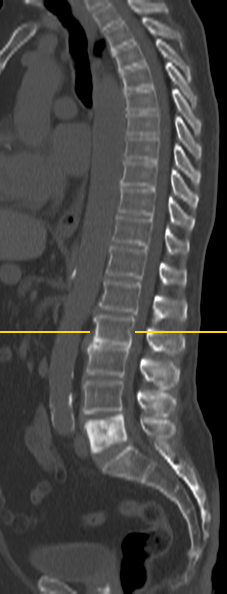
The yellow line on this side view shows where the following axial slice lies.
The line crosses the L2 vertebral body.
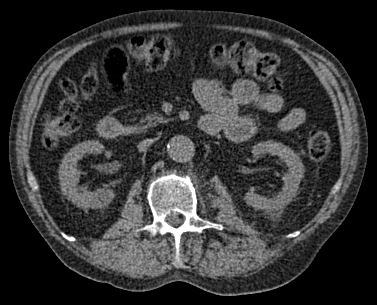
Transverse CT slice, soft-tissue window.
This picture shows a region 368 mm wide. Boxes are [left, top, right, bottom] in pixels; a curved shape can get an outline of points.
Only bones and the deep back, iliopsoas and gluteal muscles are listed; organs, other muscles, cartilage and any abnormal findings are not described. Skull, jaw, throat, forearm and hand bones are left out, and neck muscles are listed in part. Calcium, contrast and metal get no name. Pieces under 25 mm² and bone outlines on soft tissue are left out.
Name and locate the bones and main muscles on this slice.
[{"structure": "L2 vertebra", "location": "outline 171,174 179,178 188,176 195,190 195,214 203,221 222,227 203,227 199,232 183,230 179,235 178,257 173,232 168,230 162,234 145,227 154,221 148,201 149,187 157,179"}, {"structure": "left 12th rib", "location": "[288, 231, 299, 237]"}, {"structure": "right 12th rib", "location": "[62, 233, 73, 240]"}, {"structure": "left deep back muscles", "location": "[185, 231, 261, 275]"}, {"structure": "right deep back muscles", "location": "[94, 236, 173, 275]"}, {"structure": "left psoas", "location": "[211, 182, 233, 218]"}, {"structure": "right psoas", "location": "[123, 187, 142, 226]"}]